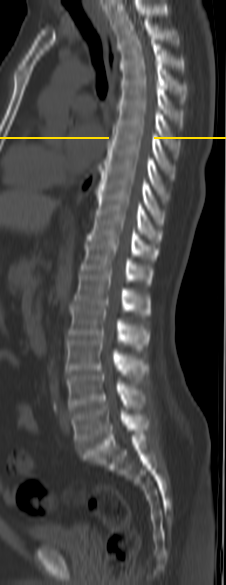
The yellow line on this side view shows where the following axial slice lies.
The line crosses the T7 vertebral body.
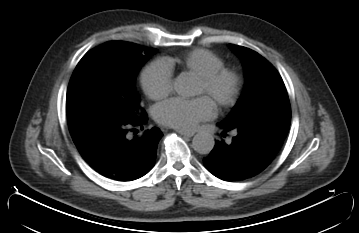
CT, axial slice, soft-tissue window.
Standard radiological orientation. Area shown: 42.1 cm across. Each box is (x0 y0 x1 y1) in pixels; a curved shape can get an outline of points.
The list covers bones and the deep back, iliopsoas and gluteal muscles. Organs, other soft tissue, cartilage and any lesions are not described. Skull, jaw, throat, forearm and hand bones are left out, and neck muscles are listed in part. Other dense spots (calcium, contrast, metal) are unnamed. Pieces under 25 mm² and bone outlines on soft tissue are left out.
[{"structure": "part of T6", "location": "(175 177 180 187)"}, {"structure": "T7 vertebra", "location": "(152 138 202 183)"}, {"structure": "left 4th rib", "location": "(241 40 261 52)"}, {"structure": "left 5th rib", "location": "(279 67 293 95)"}, {"structure": "left 6th rib", "location": "outline 294,114 298,115 296,134 288,153 283,161 278,164 289,138 294,122"}, {"structure": "left 7th rib", "location": "outline 193,159 220,181 245,184 239,189 227,189 208,184"}, {"structure": "right 5th rib", "location": "(71 41 92 64)"}, {"structure": "right 6th rib", "location": "(58 86 64 128)"}, {"structure": "right 7th rib", "location": "outline 161,158 164,162 151,178 149,185 121,190 111,190 100,185 79,164 83,163 93,172 111,181 132,182 146,175"}, {"structure": "sternum", "location": "(157 32 193 45)"}, {"structure": "left scapula", "location": "(290 138 318 168)"}, {"structure": "right scapula", "location": "(39 147 69 173)"}, {"structure": "left deep back muscles", "location": "(182 179 216 199)"}, {"structure": "right deep back muscles", "location": "(137 179 174 201)"}]